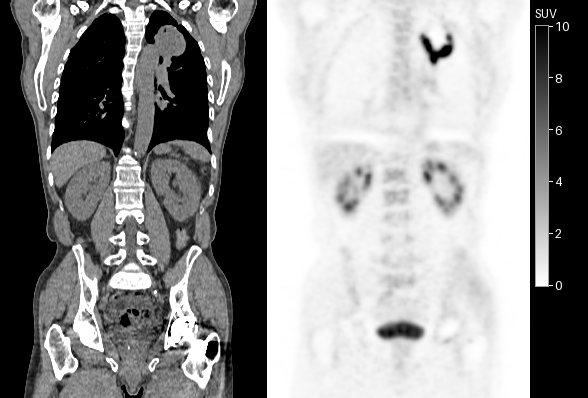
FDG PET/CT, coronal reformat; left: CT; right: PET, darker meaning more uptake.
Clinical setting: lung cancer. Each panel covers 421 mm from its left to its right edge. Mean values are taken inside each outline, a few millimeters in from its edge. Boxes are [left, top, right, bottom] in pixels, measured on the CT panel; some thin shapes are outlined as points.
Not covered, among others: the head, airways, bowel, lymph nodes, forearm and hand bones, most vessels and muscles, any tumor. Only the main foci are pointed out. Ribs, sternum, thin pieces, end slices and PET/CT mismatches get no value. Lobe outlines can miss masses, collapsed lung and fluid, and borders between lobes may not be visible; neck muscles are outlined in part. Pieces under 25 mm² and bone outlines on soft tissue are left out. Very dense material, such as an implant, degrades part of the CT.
The plane lies in the back part of the trunk.
| Structure | Location | Uptake |
|---|---|---|
| urinary bladder | [109, 327, 154, 341] | peak SUV 9.7 in this picture |
| left kidney | [150, 160, 199, 219] | SUVmean about 3.6 |
| right kidney | [65, 161, 109, 219] | SUVmean about 3.4 |
| liver | [52, 141, 105, 187] | SUVmean about 1.5 |
| left lower lobe | [148, 84, 210, 151] | SUVmean about 0.5 |
| right lower lobe | [51, 69, 122, 155] | SUVmean about 0.5 |
| left upper lobe | outline 155,11 167,13 178,24 176,26 178,30 182,26 188,35 194,39 204,64 206,93 195,91 178,83 170,85 167,68 170,67 173,60 181,58 186,53 188,46 187,36 181,29 178,31 175,25 164,23 150,34 151,42 148,42 146,40 146,26 | SUVmean about 0.4 |
| right upper lobe | [59, 13, 124, 98] | SUVmean about 0.4 |
| spleen | [170, 141, 208, 160] | SUVmean about 1.3 |
| stomach | [155, 145, 170, 153] | - |
| aorta | [134, 45, 158, 155] | SUVmean about 1.1 |
| pulmonary artery | [155, 68, 169, 89] | SUVmean about 1.2 |
| right gluteus maximus | [41, 306, 42, 311] | - |
| left gluteus medius | [191, 255, 225, 328] | SUVmean about 1.3 |
| right gluteus medius | [42, 252, 75, 328] | SUVmean about 0.6 |
| left gluteus minimus | outline 189,282 192,282 192,299 194,300 196,309 201,315 201,322 193,314 187,299 | - |
| right gluteus minimus | outline 76,287 78,289 78,305 75,314 67,324 59,324 65,318 71,307 | SUVmean about 1.0 |
| left psoas | [145, 186, 168, 258] | SUVmean about 0.5 |
| left iliopsoas | [167, 255, 184, 281] | SUVmean about 0.7 |
| right psoas | [92, 188, 112, 252] | SUVmean about 0.5 |
| right iliopsoas | [85, 255, 97, 275] | - |
| left hip bone | outline 191,246 197,246 200,250 192,261 186,280 186,299 189,309 194,315 194,324 189,329 181,328 178,332 180,336 178,341 173,346 164,348 164,336 172,311 169,301 170,289 172,285 175,285 181,279 185,271 186,257 | SUVmean about 1.1 |
| left inferior pubic (ischiopubic) ramus | [148, 359, 158, 371] | - |
| right ilium and acetabulum | [73, 244, 102, 352] | SUVmean about 1.0 |
| right inferior pubic (ischiopubic) ramus and ischium | [106, 357, 117, 371] | - |
| sacrum | [109, 270, 150, 288] | SUVmean about 2.1 |
| left clavicle | [179, 0, 188, 8] | - |
| right clavicle | [77, 0, 87, 10] | - |
| left femur | [179, 325, 219, 388] | SUVmean about 0.6 |
| right femur | [44, 325, 76, 380] | SUVmean about 0.5 |
| left humerus | [207, 0, 236, 22] | SUVmean about 0.3 |
| right humerus | [32, 0, 59, 23] | SUVmean about 0.2 |
| left scapula | [217, 60, 230, 104] and [209, 19, 225, 33] and [193, 2, 200, 10] | SUVmean about 1.1 |
| right scapula | outline 59,13 58,27 50,41 42,71 41,89 45,108 41,110 38,106 34,82 35,69 43,48 41,24 55,21 and [70, 6, 77, 14] | SUVmean about 1.0 |
| vertebrae (parts of 16 levels) | [108, 0, 124, 5] and [140, 0, 147, 1] and [120, 6, 144, 20] and [125, 23, 144, 35] and [127, 36, 142, 48] and [124, 49, 139, 61] and [122, 60, 134, 74] and [121, 75, 133, 89] and [122, 92, 131, 104] and [126, 107, 129, 110] and [122, 120, 127, 127] and [118, 148, 136, 162] and [113, 167, 143, 185] and [113, 188, 143, 207] and [115, 210, 127, 222] and [131, 210, 143, 222] and [109, 231, 124, 245] and [136, 231, 149, 243] and [104, 250, 125, 264] and [136, 250, 155, 264] and [125, 265, 137, 267] | SUVmean about 2.2 |
| right ribs | [96, 2, 105, 12] and [109, 8, 117, 12] and [77, 26, 86, 37] and [63, 51, 69, 59] and [57, 64, 63, 74] and [54, 79, 59, 87] and [52, 92, 58, 102] and [51, 107, 55, 117] and [50, 124, 53, 136] and [47, 146, 50, 159] and [49, 173, 51, 185] and [59, 201, 62, 209] | - |
| left ribs | [155, 0, 169, 8] and [147, 4, 155, 8] and [145, 19, 147, 23] and [181, 21, 190, 31] and [198, 41, 203, 50] and [204, 58, 208, 68] and [207, 75, 211, 85] and [207, 92, 213, 102] and [209, 109, 213, 119] and [207, 130, 210, 140] and [211, 154, 214, 166] and [209, 184, 213, 194] and [200, 207, 202, 213] | - |
Increased uptake in or close to the left kidney lies at [156, 161, 179, 183], [168, 184, 194, 211] and [182, 175, 188, 183]; highest among them: peak SUV 8.3 in this picture. On PET there is increased uptake at [70, 191, 89, 211], [88, 167, 94, 175] and [96, 173, 103, 187], in or next to the right kidney (highest among them: peak SUV 7.4 in this picture).
Increased uptake in the chest, left of the midline, next to the left upper lobe and the aorta covers [151, 32, 186, 65] (peak over SUV 10, where the scale ends).